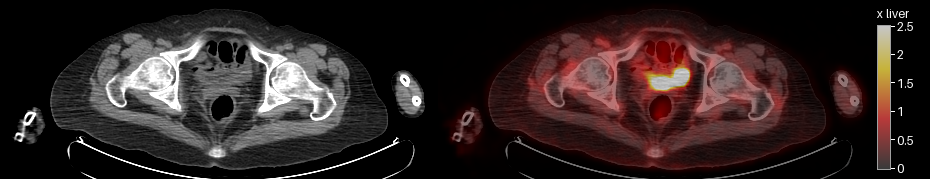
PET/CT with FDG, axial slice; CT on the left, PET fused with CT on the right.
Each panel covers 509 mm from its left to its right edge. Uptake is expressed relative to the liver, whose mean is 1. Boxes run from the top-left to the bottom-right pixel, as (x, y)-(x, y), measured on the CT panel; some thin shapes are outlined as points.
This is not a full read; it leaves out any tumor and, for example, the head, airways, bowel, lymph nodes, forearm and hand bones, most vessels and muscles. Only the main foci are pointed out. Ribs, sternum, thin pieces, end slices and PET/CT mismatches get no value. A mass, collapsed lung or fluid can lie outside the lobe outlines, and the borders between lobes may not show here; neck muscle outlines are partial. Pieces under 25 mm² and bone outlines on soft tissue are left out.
The slice passes through the pelvis.
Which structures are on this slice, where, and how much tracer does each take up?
The urinary bladder is at (235, 71)-(249, 78). The left femoral artery is at (285, 43)-(292, 49). The right femoral artery is at (157, 38)-(163, 44). Left femoral vein at (276, 45)-(284, 51). The right femoral vein is at (164, 41)-(171, 47). The left gluteus maximus is at (232, 121)-(327, 149), mean uptake 0.3 times the liver's. Right gluteus maximus outline (98, 97) (118, 110) (175, 121) (196, 135) (202, 145) (195, 147) (152, 127) (108, 115) (95, 107) (94, 101): mean uptake 0.3 times the liver's. The right gluteus medius is at (98, 72)-(105, 83). The left iliopsoas is at (293, 48)-(317, 76), mean uptake 0.3 times the liver's. The right iliopsoas is at (130, 39)-(155, 53), mean uptake 0.4 times the liver's. Left hip bone around the acetabulum outline (250, 44) (285, 59) (272, 69) (269, 80) (289, 99) (263, 112) (259, 108) (266, 95) (266, 67) (254, 58): mean uptake 0.4 times the liver's. Right hip bone around the acetabulum, outline (198, 40) (200, 46) (197, 52) (178, 66) (176, 96) (180, 108) (176, 110) (151, 95) (154, 90) (164, 87) (170, 79) (169, 63) (161, 53) (185, 50), mean uptake 0.5 times the liver's. The coccyx or lowest sacrum is at (209, 147)-(224, 156). Left femur, (272, 61)-(335, 120), mean uptake 0.2 times the liver's. Right femur (106, 56)-(172, 106): mean uptake 0.3 times the liver's.
Increased uptake in or close to the urinary bladder lies at (212, 68)-(251, 89); peak above 2.5 times the liver's mean, the top of the scale.